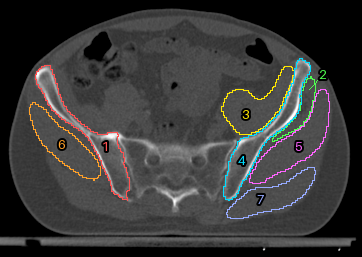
Axial CT, bone window.
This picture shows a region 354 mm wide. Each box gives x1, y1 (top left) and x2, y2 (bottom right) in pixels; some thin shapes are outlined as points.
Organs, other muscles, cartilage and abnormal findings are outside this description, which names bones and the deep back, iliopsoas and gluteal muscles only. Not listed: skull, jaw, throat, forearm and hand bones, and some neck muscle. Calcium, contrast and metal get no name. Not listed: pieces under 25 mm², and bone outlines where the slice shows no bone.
Pelvis.
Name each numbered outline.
1: right ilium
2: left gluteus minimus
3: left iliopsoas
4: left ilium
5: left gluteus medius
6: right gluteus medius
7: left gluteus maximus
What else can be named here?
Sacrum: x1=118 y1=135 x2=235 y2=211
Left deep back muscles: x1=183 y1=196 x2=211 y2=217
Right deep back muscles: x1=138 y1=193 x2=169 y2=215
Right gluteus maximus: outline 49,158 82,183 111,193 125,206 125,214 109,214 76,202 50,171
Right gluteus minimus: x1=47 y1=110 x2=65 y2=125
Right iliopsoas: x1=59 y1=81 x2=140 y2=131